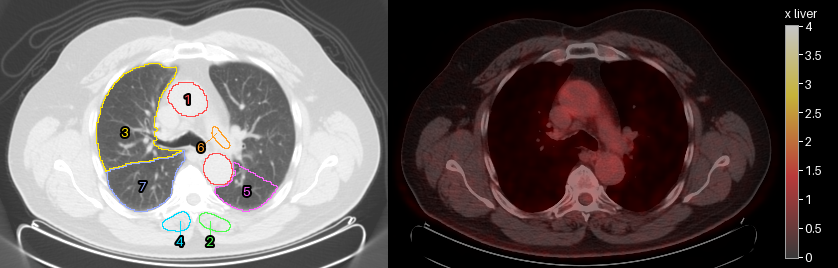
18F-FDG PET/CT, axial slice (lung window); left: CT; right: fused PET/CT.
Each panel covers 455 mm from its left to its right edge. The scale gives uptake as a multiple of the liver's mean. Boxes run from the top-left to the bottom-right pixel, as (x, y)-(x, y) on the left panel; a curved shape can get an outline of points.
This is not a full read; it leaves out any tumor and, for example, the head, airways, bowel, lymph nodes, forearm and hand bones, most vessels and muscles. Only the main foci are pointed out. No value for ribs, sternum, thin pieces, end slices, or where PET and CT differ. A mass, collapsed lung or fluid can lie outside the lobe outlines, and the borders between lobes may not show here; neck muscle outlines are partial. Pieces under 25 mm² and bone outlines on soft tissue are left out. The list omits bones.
Thoracic level.
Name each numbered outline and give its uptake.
1: aorta, mean uptake 0.8 times the liver's
2: left deep back muscles, mean uptake 0.4 times the liver's
3: right upper lobe, mean uptake 0.3 times the liver's
4: right deep back muscles, mean uptake 0.4 times the liver's
5: left lower lobe, mean uptake 0.3 times the liver's
6: pulmonary artery
7: right lower lobe, mean uptake 0.3 times the liver's
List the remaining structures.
Left upper lobe: (209, 62)-(295, 185); mean uptake 0.3 times the liver's